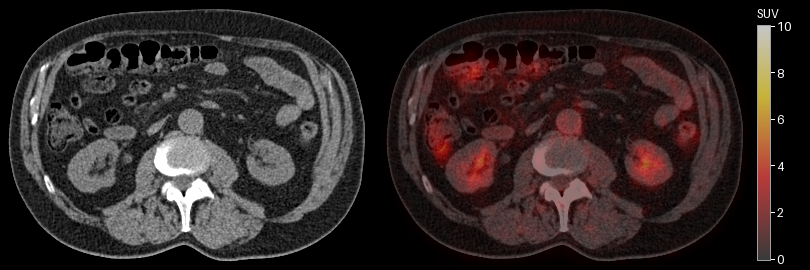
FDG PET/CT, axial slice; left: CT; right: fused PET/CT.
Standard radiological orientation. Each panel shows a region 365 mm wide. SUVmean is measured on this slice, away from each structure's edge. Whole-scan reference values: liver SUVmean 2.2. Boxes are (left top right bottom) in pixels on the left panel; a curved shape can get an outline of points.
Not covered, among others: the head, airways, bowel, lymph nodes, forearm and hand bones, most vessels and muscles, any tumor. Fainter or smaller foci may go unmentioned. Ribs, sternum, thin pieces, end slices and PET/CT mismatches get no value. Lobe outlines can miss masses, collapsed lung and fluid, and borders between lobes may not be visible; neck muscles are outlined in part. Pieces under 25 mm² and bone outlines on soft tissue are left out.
The slice passes through the abdomen.
Left kidney (246 140 294 185): SUVmean about 2.4, similar to the liver. The right kidney is at (67 140 119 191), SUVmean about 1.7, below the liver. Aorta (178 109 203 132): SUVmean about 1.6, below the liver. Inferior vena cava: (147 121 162 134). The left deep back muscles are at (195 197 256 245), SUVmean about 0.7. Right deep back muscles, (110 201 177 240), SUVmean about 0.8. Left psoas, (210 146 236 182), SUVmean about 0.9. Right psoas, (135 152 152 188), SUVmean about 0.7. Vertebrae (parts of two levels) (155 147 180 175) and (193 178 212 197) and (161 183 169 192) and outline 193,186 199,189 203,197 192,201 188,212 189,229 184,231 180,207 176,200 167,199 167,190 172,187 185,197 187,190: SUVmean about 1.0. The right rib is at (45 174 52 190).
On PET there is increased uptake at (262 157 276 169), in or next to the left kidney (peak SUV 5.1 in this picture). On PET there is increased uptake at (99 155 106 166), in or next to the right kidney (peak SUV 4.8 in this picture).